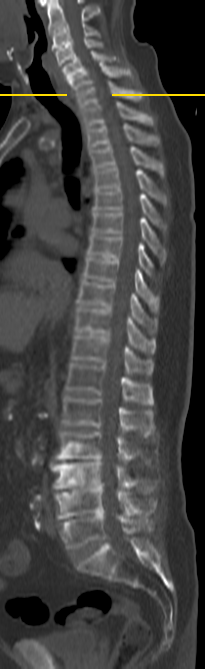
Sagittal CT along the spine; the yellow line, broken over the vertebra, marks the level of the next picture.
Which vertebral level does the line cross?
Level: C7.
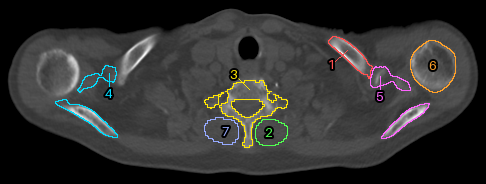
CT, axial slice, bone window.
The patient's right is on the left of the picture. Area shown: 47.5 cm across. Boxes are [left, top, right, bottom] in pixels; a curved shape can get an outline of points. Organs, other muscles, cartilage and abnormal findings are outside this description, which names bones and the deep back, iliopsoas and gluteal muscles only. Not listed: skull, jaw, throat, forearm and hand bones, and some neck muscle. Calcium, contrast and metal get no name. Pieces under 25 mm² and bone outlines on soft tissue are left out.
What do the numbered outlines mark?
1: left clavicle
2: left deep back muscles (part)
3: C7 vertebra
4: right scapula
5: left scapula
6: left humerus
7: right deep back muscles (part)
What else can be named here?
Right clavicle: outline 150,35 156,35 155,44 122,83 115,83 117,63 133,46
Right humerus: [35, 47, 81, 101]